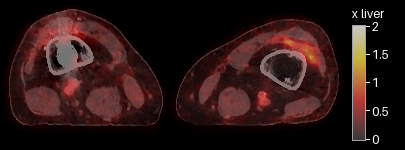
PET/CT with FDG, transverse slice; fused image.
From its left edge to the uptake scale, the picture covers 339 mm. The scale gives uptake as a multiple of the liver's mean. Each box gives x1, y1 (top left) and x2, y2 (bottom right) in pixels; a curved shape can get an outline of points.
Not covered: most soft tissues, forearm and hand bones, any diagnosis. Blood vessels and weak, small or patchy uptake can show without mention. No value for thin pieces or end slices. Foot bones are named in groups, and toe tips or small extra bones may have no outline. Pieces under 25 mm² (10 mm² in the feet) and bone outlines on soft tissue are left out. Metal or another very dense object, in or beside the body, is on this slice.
The slice passes through the thighs.
| Structure | Location | Uptake |
|---|---|---|
| left femur | x1=260 y1=50 x2=306 y2=89 | mean uptake 0.1 times the liver's |
| right femur | x1=44 y1=24 x2=94 y2=73 | mean uptake 0.1 times the liver's |
A focus of increased uptake lies in the left thigh, next to the left femur, at x1=301 y1=45 x2=315 y2=63; peak uptake 1.2 times the liver's mean. A focus of increased uptake lies in the left thigh, next to the left femur, at x1=283 y1=39 x2=295 y2=46; peak uptake 1.1 times the liver's mean. Blood vessels and other physiologic uptake can look like this, as can disease.